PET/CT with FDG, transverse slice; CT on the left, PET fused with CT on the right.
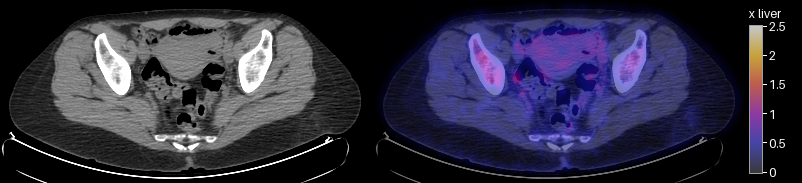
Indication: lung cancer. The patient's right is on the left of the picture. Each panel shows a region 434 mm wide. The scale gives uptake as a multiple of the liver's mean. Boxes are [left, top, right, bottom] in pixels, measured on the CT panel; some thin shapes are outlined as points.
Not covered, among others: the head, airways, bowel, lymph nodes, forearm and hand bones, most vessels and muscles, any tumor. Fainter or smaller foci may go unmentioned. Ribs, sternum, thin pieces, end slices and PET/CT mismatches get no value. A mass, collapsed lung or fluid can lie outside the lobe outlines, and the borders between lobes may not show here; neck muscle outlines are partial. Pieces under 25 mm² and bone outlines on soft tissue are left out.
Pelvic level.
Structures:
- Left external iliac artery: [226, 42, 232, 49]
- Right external iliac artery: [139, 43, 144, 48]
- Left external iliac vein: [224, 49, 232, 62]
- Right external iliac vein: [138, 48, 148, 60]
- Left gluteus maximus: outline 309,86 309,98 297,111 267,121 232,143 222,143 221,137 227,126 247,108; mean uptake 0.2 times the liver's
- Right gluteus maximus: outline 57,90 130,114 144,125 155,143 151,146 143,145 112,130 71,119 58,106; mean uptake 0.3 times the liver's
- Left gluteus medius: [261, 36, 311, 96]; mean uptake 0.3 times the liver's
- Right gluteus medius: [55, 41, 94, 96]; mean uptake 0.3 times the liver's
- Left gluteus minimus: [263, 33, 287, 87]; mean uptake 0.3 times the liver's
- Right gluteus minimus: outline 81,36 88,38 91,57 108,88 98,84 82,64 78,54 78,41; mean uptake 0.3 times the liver's
- Left iliopsoas: [233, 20, 273, 56]; mean uptake 0.3 times the liver's
- Right iliopsoas: [93, 25, 135, 62]; mean uptake 0.4 times the liver's
- Left ilium: [239, 30, 271, 92]; mean uptake 0.7 times the liver's
- Right ilium: [95, 34, 130, 94]; mean uptake 0.8 times the liver's
- Sacrum: [155, 135, 215, 149]; mean uptake 0.4 times the liver's